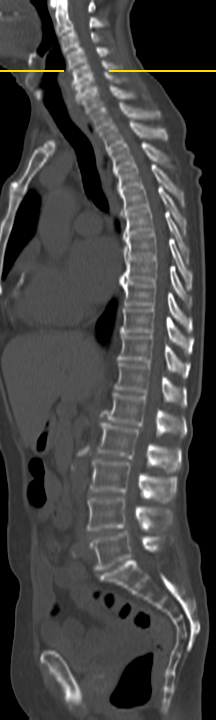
Sagittal CT along the spine; the yellow line, broken over the vertebra, marks the level of the next picture.
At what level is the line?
The line runs through the body of C5.
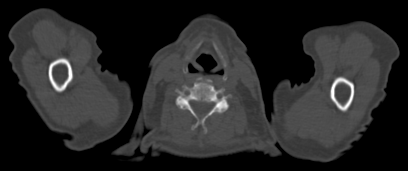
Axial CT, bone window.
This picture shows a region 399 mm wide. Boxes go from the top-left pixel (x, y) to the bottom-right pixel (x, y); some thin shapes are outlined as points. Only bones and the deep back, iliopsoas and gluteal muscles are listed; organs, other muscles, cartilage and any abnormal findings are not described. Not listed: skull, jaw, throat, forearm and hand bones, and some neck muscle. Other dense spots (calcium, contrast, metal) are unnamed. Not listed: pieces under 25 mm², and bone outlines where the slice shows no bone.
The C5 vertebra is at outline (194, 84) (212, 85) (216, 90) (224, 88) (222, 93) (216, 94) (217, 99) (230, 94) (225, 99) (227, 109) (205, 117) (205, 133) (201, 124) (191, 129) (197, 123) (196, 117) (176, 103) (180, 95) (176, 90) (181, 91) (182, 85) (190, 88). Left humerus: (330, 76) to (353, 112). The right humerus is at (48, 57) to (72, 92). The left paraspinal muscles (part) are at (208, 119) to (222, 135). Right paraspinal muscles (part): (177, 124) to (184, 130).